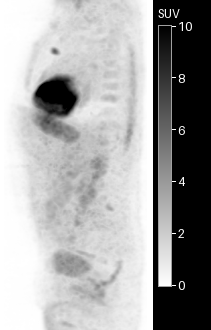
MIP of an FDG PET scan, seen from the left side, from the shoulders to the upper thighs; darker means more uptake.
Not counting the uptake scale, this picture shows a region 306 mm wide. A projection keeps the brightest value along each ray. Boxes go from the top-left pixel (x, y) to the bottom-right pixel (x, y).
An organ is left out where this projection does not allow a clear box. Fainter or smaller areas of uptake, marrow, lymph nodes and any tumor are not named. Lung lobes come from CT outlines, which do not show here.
| Structure | Location | Uptake |
|---|---|---|
| heart | (29, 70) to (91, 120) | peak above the display maximum of SUV 10 |
| stomach with its contents | (17, 110) to (83, 152) | SUV up to 7.6 here |
| bladder | (51, 248) to (92, 284) | SUV up to 4.8 here |
| kidney region | (64, 149) to (108, 203) | SUV up to 4.8 here |
There is a focus of increased uptake at the level of the chest (SUV up to 6.2 here), at (50, 47) to (60, 55). There is a focus of increased uptake at the level of the abdomen (SUV up to 4.5 here), at (86, 188) to (94, 198). A focus of increased uptake lies at the level of the pelvis, at (80, 194) to (87, 204); SUV up to 4.4 here. Focal uptake at the level of the lower neck, at (74, 0) to (84, 11): SUV up to 3.9 here. There is a focus of increased uptake at the level of the lower neck (SUV up to 3.1 here), at (70, 0) to (75, 3). Increased uptake at the level of the chest covers (128, 61) to (135, 98) (SUV up to 2.9 here).